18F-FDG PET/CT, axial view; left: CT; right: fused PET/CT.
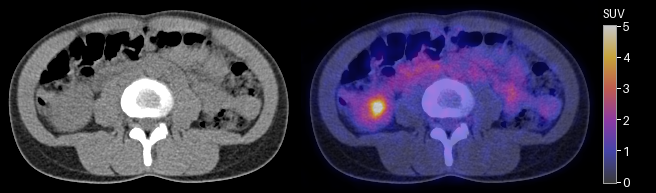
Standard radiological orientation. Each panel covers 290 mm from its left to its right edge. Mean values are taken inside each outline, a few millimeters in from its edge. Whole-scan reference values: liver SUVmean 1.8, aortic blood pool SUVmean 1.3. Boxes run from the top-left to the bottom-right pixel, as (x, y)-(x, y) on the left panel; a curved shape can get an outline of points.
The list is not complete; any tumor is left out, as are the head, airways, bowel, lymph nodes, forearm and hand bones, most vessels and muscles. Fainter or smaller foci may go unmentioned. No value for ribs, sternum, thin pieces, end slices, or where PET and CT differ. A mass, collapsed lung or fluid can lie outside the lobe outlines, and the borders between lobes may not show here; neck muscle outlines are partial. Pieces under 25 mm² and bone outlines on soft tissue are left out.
Abdominal level.
[{"structure": "right kidney", "location": "(55, 99)-(89, 129)", "uptake": "mean SUV 3.0, above the liver"}, {"structure": "aorta", "location": "(147, 65)-(160, 74)"}, {"structure": "left paraspinal muscles", "location": "(157, 135)-(216, 172)", "uptake": "mean SUV 0.5"}, {"structure": "right paraspinal muscles", "location": "(81, 136)-(142, 174)", "uptake": "mean SUV 0.5"}, {"structure": "left psoas muscle", "location": "(173, 79)-(197, 124)", "uptake": "mean SUV 0.7"}, {"structure": "right psoas muscle", "location": "(95, 84)-(120, 123)", "uptake": "mean SUV 0.9"}, {"structure": "vertebrae (parts of two levels)", "location": "(121, 79)-(169, 117) and (160, 124)-(166, 134) and outline (133, 128) (139, 128) (145, 140) (149, 142) (153, 131) (157, 128) (160, 128) (165, 135) (149, 144) (151, 159) (149, 164) (144, 163) (143, 142) (130, 137) (130, 131)"}]
Increased uptake in or close to the right kidney lies at (71, 101)-(82, 114); peak above the display maximum of SUV 5.